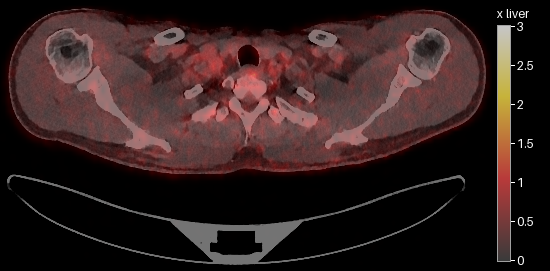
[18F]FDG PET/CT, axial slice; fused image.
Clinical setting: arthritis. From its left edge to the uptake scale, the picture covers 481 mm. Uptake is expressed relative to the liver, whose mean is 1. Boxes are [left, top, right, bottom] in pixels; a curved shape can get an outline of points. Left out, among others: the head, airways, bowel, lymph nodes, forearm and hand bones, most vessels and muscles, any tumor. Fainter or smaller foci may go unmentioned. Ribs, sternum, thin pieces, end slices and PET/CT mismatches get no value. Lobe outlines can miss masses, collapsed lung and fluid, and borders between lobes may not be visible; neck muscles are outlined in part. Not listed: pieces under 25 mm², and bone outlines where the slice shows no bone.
Level of the thoracic inlet.
The left thyroid lobe is at [253, 43, 277, 59]. Right thyroid lobe: [222, 40, 248, 56]. The left deep back muscles are at [254, 116, 282, 146], mean uptake 0.4 times the liver's. Right deep back muscles, [212, 115, 242, 146], mean uptake 0.3 times the liver's. Left clavicle [305, 29, 335, 45]: mean uptake 0.1 times the liver's. Right clavicle [155, 26, 188, 44]: mean uptake 0.1 times the liver's. Left humerus, [407, 28, 449, 79], mean uptake 0.1 times the liver's. The right humerus is at [46, 28, 92, 82], mean uptake 0.2 times the liver's. The left scapula is at outline 402,63 423,81 415,87 405,88 392,107 373,118 364,129 366,139 363,142 342,142 328,148 328,140 357,128 387,101 391,82, mean uptake 0.4 times the liver's. Right scapula outline 93,66 99,68 108,82 112,101 119,110 147,134 165,141 169,151 127,144 132,134 123,121 100,107 91,91 78,90 75,83: mean uptake 0.4 times the liver's. The vertebrae (parts of two levels) are at [233, 77, 266, 97] and [230, 98, 238, 104] and [258, 100, 281, 122] and [230, 103, 264, 125] and [216, 106, 229, 120], mean uptake 0.7 times the liver's. Right ribs at [222, 78, 231, 84] and [184, 84, 203, 97] and [192, 103, 216, 120]. Left ribs at [296, 87, 314, 100] and [276, 97, 317, 126].